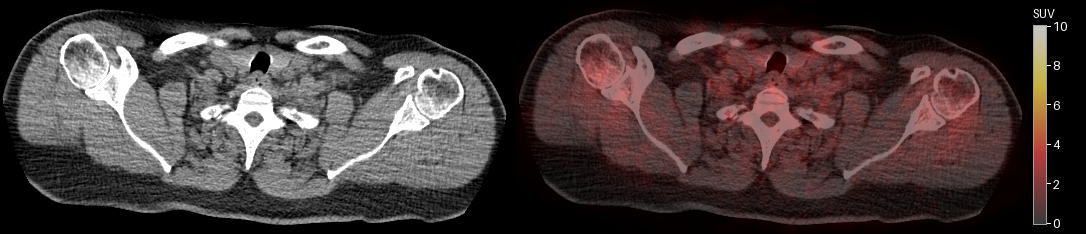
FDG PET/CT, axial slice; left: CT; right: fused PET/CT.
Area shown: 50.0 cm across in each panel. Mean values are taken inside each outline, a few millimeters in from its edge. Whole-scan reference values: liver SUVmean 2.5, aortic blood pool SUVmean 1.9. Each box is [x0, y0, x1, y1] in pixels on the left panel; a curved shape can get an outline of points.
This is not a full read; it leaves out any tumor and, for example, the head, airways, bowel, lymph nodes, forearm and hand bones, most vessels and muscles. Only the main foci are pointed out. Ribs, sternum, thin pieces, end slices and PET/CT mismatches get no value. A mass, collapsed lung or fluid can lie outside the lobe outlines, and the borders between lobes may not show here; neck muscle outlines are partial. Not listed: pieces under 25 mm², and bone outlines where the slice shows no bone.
The slice passes through the thoracic inlet.
Structures:
- Left thyroid lobe: [269, 51, 288, 73]; SUVmean 1.5, below the liver
- Right thyroid lobe: [233, 51, 254, 74]
- Left deep back muscles: [257, 132, 290, 173]; SUVmean 1.1
- Right deep back muscles: [212, 129, 243, 171]; SUVmean 1.0
- Left clavicle: [296, 36, 346, 54]; SUVmean 1.1
- Right clavicle: [158, 32, 225, 55]; SUVmean 0.9
- Left humerus: [413, 69, 463, 118]; SUVmean 1.5
- Right humerus: [60, 34, 109, 88]; SUVmean 1.6
- Left scapula: outline 409,94 419,111 428,118 428,123 418,130 393,134 385,141 384,147 367,158 354,161 330,178 329,170 341,167 379,145 379,140 388,132 393,112 and [394, 67, 413, 83]; SUVmean 1.6
- Right scapula: outline 118,46 128,52 138,72 123,107 128,127 150,147 155,146 155,151 159,151 169,165 168,170 134,140 112,107 99,103 86,93 86,89 106,75 111,65 121,63 116,50; SUVmean 1.4
- Vertebrae (parts of two levels): [241, 87, 271, 102] and outline 240,101 255,107 270,104 271,111 283,123 279,128 268,129 260,138 248,168 246,143 240,130 233,123 217,119 224,113 234,112; SUVmean 1.5
- Right rib: [201, 105, 228, 119]
- Left rib: [281, 109, 317, 128]